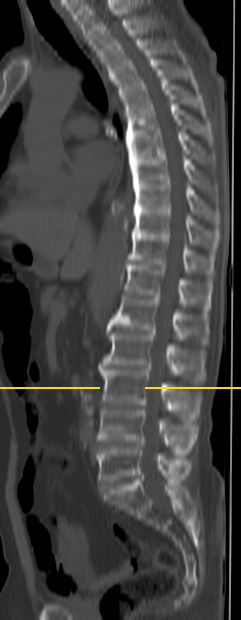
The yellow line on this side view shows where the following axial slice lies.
The slice is at L3.
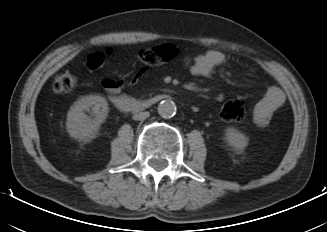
Transverse CT slice, soft-tissue window.
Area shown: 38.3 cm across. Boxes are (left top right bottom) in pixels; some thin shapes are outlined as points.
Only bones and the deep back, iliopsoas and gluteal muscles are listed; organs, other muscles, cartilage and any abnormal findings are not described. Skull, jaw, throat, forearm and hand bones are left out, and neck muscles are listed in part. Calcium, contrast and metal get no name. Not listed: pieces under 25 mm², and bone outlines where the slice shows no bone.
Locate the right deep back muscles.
At (87 175 151 208).
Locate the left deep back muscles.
At (161 180 217 209).
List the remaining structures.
L3 vertebra: outline 153,123 166,124 178,132 181,138 181,160 202,181 188,175 172,180 165,173 160,177 156,189 150,172 142,181 129,170 110,172 111,169 130,163 136,157 139,137 144,128
Left psoas: (187 132 204 169)
Right psoas: (112 127 131 163)